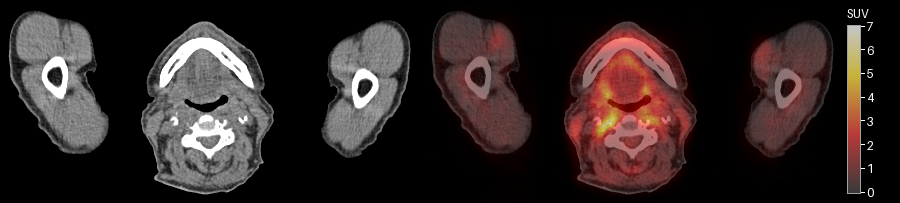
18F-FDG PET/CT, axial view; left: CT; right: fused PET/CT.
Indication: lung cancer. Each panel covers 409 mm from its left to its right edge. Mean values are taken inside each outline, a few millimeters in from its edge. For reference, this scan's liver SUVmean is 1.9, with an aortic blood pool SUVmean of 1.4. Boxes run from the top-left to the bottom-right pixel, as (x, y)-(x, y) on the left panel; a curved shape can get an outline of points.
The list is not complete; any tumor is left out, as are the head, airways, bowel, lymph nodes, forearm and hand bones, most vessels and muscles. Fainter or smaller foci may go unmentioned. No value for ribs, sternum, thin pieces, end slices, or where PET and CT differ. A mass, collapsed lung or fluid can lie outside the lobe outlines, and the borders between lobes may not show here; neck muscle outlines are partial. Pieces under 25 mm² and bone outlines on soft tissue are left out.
Level of the middle cervical spine.
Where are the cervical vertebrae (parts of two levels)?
At (199, 115)-(212, 122) and (182, 121)-(234, 157).
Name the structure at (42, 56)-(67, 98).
Right humerus, SUVmean 0.5.
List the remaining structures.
Left humerus: (352, 69)-(377, 108); SUVmean 0.6
Increased uptake at the level of the middle of the neck, right of the midline, next to the spine covers (170, 74)-(200, 139) (peak SUV 6.1 in this picture). An area of increased uptake lies at the level of the middle of the neck, near the midline, in front of the spine, covering (183, 53)-(239, 126); peak SUV 4.3 in this picture. A focus of increased uptake lies at the level of the middle of the neck, over 4 cm in front of the spine, near the midline, at (191, 36)-(210, 42); peak SUV 3.0 in this picture. A focus of increased uptake lies at the level of the middle of the neck, far right of the midline, at (150, 125)-(155, 136); peak SUV 2.8 in this picture.